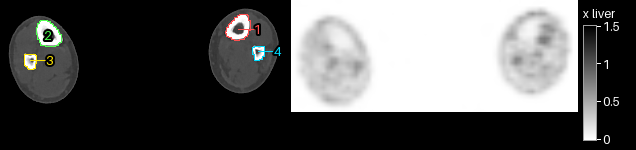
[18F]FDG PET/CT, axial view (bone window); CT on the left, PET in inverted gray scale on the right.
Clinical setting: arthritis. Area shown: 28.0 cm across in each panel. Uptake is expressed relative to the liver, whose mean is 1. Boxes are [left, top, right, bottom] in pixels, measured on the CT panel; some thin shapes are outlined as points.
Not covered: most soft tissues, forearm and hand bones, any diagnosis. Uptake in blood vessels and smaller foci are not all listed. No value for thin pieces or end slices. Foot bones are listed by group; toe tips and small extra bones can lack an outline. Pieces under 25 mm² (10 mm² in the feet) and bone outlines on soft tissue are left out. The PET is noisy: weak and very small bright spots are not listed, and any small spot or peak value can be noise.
The slice passes through the lower legs.
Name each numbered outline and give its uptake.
1: left tibia, mean uptake 0.1 times the liver's
2: right tibia, mean uptake 0.1 times the liver's
3: right fibula
4: left fibula